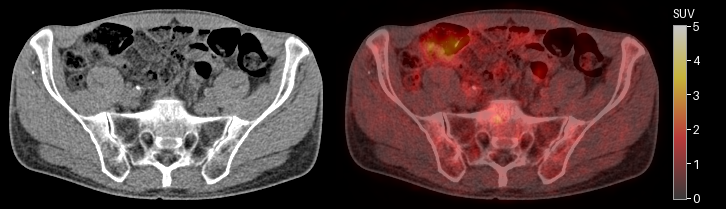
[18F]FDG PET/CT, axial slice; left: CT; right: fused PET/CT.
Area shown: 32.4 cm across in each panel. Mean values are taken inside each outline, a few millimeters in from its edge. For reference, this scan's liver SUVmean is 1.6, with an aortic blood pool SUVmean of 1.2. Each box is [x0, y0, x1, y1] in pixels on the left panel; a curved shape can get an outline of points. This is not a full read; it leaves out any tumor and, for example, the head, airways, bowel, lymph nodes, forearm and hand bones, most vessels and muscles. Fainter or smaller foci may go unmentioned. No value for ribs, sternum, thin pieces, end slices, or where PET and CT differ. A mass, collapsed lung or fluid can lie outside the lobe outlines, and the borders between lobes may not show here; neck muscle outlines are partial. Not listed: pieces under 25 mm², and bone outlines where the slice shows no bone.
Pelvis.
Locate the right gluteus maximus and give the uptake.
Outline 40,145 89,162 102,174 102,180 93,180 71,167 46,160 37,152; SUVmean 0.6.
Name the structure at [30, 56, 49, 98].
Right gluteus minimus.
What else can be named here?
Left iliopsoas: [212, 56, 283, 115]; SUVmean 0.8
Right gluteus medius: [17, 76, 94, 156]; SUVmean 0.8
Left ilium: outline 289,37 299,39 308,51 297,62 290,93 248,131 229,162 228,173 214,183 207,183 201,171 210,154 226,138 232,123 230,117 253,119 280,92; SUVmean 1.2
Right deep back muscles: [130, 167, 160, 187]; SUVmean 0.6
Left gluteus medius: outline 306,74 316,77 317,93 313,116 305,130 285,146 249,160 237,161 238,151 250,134 291,103; SUVmean 0.7
Left gluteus maximus: [227, 154, 285, 183]; SUVmean 0.7
Left iliac artery: [204, 88, 213, 95]
Right iliac vein: [121, 90, 136, 104]
Left deep back muscles: [174, 168, 199, 189]; SUVmean 0.7
Left iliac vein: [197, 99, 217, 113]; SUVmean 1.1, below the liver
Right iliopsoas: [53, 62, 123, 112]; SUVmean 0.8
Right iliac artery: [127, 85, 140, 92]
Sacrum: [107, 99, 229, 186]; SUVmean 1.2
Right ilium: outline 46,28 52,33 52,78 57,90 84,116 103,111 108,113 108,132 125,156 123,167 128,170 122,181 103,172 90,134 76,116 50,95 44,84 40,59 30,40; SUVmean 1.1